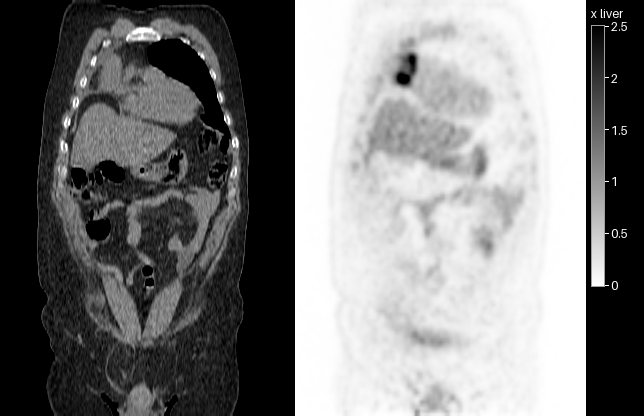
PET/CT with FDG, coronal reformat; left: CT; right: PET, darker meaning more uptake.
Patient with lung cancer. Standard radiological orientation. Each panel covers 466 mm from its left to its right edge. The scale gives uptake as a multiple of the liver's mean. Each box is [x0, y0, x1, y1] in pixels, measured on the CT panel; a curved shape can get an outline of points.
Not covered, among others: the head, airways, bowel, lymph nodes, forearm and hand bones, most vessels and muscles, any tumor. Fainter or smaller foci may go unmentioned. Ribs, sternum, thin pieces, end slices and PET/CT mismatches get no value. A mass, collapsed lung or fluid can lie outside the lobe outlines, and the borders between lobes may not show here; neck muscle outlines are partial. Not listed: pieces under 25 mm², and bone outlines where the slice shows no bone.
The plane lies in the front part of the trunk.
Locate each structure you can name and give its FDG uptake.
The gallbladder is at [86, 166, 90, 171]. The liver is at [70, 103, 176, 168], here 0.9 times the whole liver's mean. The lower lobe of the left lung is at [202, 109, 228, 133]. Upper lobe of the left lung [150, 41, 219, 112]: about 0.2 x liver. The stomach with its contents is at [130, 150, 187, 184], about 0.6 x liver. The heart muscle is at [154, 81, 198, 121], about 0.7 x liver. Right atrium [119, 84, 132, 108]: about 0.7 x liver. Left ventricle [164, 88, 192, 118]: about 0.7 x liver. Right ventricle [128, 75, 167, 121]: about 0.7 x liver. Aorta at [128, 69, 132, 74]. Pulmonary artery at [144, 69, 160, 74]. The sternum is at [127, 28, 160, 40]. Right ribs at [103, 41, 108, 46] and [91, 56, 95, 65] and [81, 78, 85, 87] and [73, 97, 77, 105] and [65, 119, 69, 127] and [61, 141, 66, 149] and [59, 166, 64, 171]. The left ribs are at [182, 38, 188, 43] and [198, 53, 204, 58] and [210, 69, 215, 80] and [217, 94, 221, 102] and [224, 116, 229, 124] and [232, 138, 237, 146] and [231, 169, 236, 177].
Focal uptake in the chest, right of the midline, at [99, 53, 121, 87]: peak above the display maximum of 2.5 x liver.